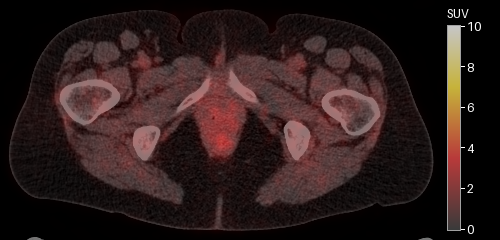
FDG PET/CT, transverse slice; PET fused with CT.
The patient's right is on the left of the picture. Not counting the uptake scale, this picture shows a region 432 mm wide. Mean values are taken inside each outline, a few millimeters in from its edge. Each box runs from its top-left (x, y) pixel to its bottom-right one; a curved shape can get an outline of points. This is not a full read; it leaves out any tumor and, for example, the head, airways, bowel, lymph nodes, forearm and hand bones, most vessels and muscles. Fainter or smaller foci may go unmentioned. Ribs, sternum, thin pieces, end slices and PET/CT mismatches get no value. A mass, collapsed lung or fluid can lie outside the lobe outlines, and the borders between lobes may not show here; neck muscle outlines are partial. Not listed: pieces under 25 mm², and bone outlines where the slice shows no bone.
Pelvic level.
| Structure | Location | Uptake |
|---|---|---|
| left gluteus maximus | (260, 142) to (372, 205) | mean SUV 0.8 |
| right gluteus maximus | (70, 132) to (179, 199) | mean SUV 0.8 |
| left iliopsoas muscle | (313, 68) to (336, 90) | mean SUV 0.9 |
| right iliopsoas muscle | (107, 66) to (129, 85) | mean SUV 1.0 |
| left ischium | (284, 120) to (309, 159) | mean SUV 1.3 |
| left pubis | outline (230, 69) (238, 81) (255, 94) (259, 105) (251, 104) (227, 84) | mean SUV 1.5 |
| right ischium | (133, 126) to (159, 159) | mean SUV 1.4 |
| right ischiopubic ramus | outline (208, 75) (210, 85) (206, 93) (176, 113) (177, 106) (188, 95) (195, 92) | - |
| left femur | (322, 89) to (379, 135) | mean SUV 1.0 |
| right femur | (60, 79) to (119, 124) | mean SUV 1.0 |